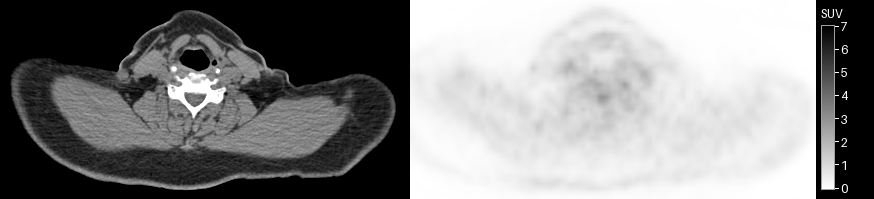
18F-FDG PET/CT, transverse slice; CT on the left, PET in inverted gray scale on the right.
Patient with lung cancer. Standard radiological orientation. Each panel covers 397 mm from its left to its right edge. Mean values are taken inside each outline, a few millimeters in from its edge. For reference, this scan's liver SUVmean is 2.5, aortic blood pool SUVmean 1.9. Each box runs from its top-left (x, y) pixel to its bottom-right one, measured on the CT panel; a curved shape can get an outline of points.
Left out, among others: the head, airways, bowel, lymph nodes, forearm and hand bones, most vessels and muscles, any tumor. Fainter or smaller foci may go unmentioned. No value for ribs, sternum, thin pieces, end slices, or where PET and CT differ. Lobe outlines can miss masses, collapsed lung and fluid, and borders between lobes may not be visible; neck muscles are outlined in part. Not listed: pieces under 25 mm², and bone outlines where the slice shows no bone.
The slice passes through the middle of the neck.
Outlined structures:
Cervical vertebra: outline (176, 76) (179, 79) (186, 77) (192, 84) (217, 79) (209, 87) (212, 90) (225, 88) (221, 100) (217, 103) (207, 101) (193, 115) (178, 98) (169, 95) (169, 85) (180, 87) (182, 84); mean SUV 1.7